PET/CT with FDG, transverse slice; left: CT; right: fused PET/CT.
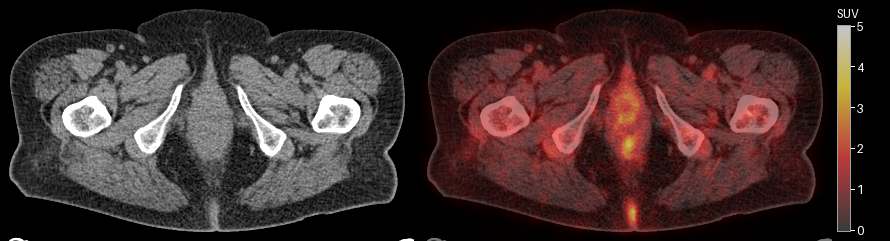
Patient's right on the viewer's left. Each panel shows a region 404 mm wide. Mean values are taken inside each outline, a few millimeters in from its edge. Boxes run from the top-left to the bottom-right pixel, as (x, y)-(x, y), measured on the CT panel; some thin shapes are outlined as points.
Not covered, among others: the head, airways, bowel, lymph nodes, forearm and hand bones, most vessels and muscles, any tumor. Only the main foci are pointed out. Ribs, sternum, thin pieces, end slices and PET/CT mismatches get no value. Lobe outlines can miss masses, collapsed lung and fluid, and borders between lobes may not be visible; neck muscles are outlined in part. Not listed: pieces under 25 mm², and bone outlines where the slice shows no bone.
Pelvis.
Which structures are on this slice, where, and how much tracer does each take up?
On this slice:
- Left gluteus maximus: (245, 144)-(349, 208); SUVmean 0.6
- Right gluteus maximus: (62, 143)-(182, 208); SUVmean 0.6
- Left iliopsoas: (310, 86)-(323, 97)
- Right iliopsoas: (94, 81)-(113, 99); SUVmean 1.0
- Left inferior pubic (ischiopubic) ramus and ischium: outline (237, 86) (246, 94) (255, 113) (286, 135) (272, 156) (260, 148) (256, 131) (237, 96); SUVmean 1.2
- Right inferior pubic (ischiopubic) ramus and ischium: outline (179, 84) (182, 87) (178, 103) (162, 132) (161, 142) (152, 153) (145, 153) (140, 150) (134, 134) (167, 110); SUVmean 1.3
- Left femur: (312, 95)-(359, 132); SUVmean 1.3
- Right femur: (62, 96)-(111, 136); SUVmean 1.3